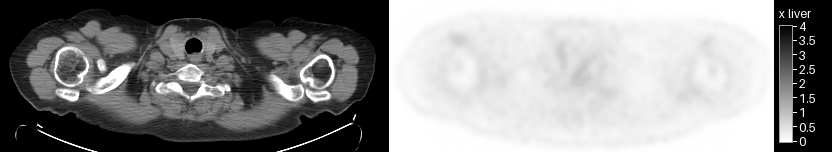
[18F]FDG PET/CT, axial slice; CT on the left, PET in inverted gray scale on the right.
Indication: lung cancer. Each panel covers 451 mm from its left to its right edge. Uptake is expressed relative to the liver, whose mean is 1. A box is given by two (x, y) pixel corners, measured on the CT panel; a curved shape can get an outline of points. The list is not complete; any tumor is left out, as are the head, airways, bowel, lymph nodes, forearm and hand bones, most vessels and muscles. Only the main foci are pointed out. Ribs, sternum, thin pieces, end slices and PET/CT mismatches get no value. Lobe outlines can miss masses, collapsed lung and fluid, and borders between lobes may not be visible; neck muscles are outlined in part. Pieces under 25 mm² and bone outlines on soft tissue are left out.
Level of the thoracic inlet.
[{"structure": "left thyroid lobe", "location": "(205, 42)-(214, 55)"}, {"structure": "right thyroid lobe", "location": "(171, 39)-(183, 58)"}, {"structure": "left deep back muscles", "location": "(194, 98)-(219, 117)", "uptake": "mean uptake 0.5 times the liver's"}, {"structure": "right deep back muscles", "location": "(157, 94)-(182, 113)", "uptake": "mean uptake 0.4 times the liver's"}, {"structure": "left clavicle", "location": "(274, 78)-(303, 99)"}, {"structure": "right clavicle", "location": "(86, 66)-(128, 93)", "uptake": "mean uptake 0.5 times the liver's"}, {"structure": "left humerus", "location": "(301, 54)-(333, 88)", "uptake": "mean uptake 0.3 times the liver's"}, {"structure": "right humerus", "location": "(54, 47)-(88, 86)", "uptake": "mean uptake 0.2 times the liver's"}, {"structure": "left scapula", "location": "(304, 85)-(328, 100)"}, {"structure": "right scapula", "location": "(57, 82)-(82, 99) and (99, 62)-(103, 68)"}, {"structure": "vertebrae (parts of two levels)", "location": "(163, 64)-(203, 81) and (156, 82)-(181, 93) and (197, 84)-(223, 96) and (172, 88)-(199, 100)", "uptake": "mean uptake 0.8 times the liver's"}, {"structure": "left rib", "location": "(220, 84)-(229, 90)"}]